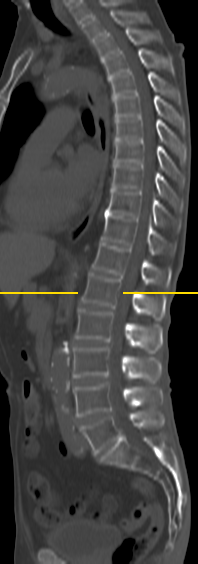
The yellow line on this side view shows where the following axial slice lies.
The slice is at L1.
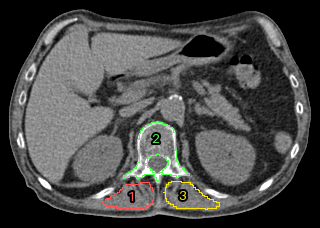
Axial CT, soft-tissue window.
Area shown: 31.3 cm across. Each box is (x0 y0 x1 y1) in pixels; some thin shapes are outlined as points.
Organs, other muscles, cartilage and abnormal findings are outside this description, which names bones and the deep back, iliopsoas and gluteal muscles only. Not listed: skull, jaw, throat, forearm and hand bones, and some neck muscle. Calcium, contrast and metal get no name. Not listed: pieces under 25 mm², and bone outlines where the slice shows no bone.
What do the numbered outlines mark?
1: right deep back muscles
2: L1 vertebra
3: left deep back muscles
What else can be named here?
Left 8th rib: (290 75 298 86)
Left 9th rib: (297 102 302 112)
Left 10th rib: (291 144 298 157)
Left 11th rib: (260 179 272 189)
Left 12th rib: (206 190 227 197)
Right 8th rib: (26 64 35 78)
Right 9th rib: (19 92 25 103)
Right 10th rib: (17 133 22 146)
Right 11th rib: (39 178 50 188)
Right 12th rib: (93 189 112 197)